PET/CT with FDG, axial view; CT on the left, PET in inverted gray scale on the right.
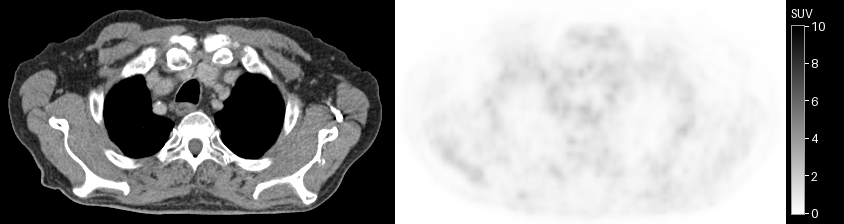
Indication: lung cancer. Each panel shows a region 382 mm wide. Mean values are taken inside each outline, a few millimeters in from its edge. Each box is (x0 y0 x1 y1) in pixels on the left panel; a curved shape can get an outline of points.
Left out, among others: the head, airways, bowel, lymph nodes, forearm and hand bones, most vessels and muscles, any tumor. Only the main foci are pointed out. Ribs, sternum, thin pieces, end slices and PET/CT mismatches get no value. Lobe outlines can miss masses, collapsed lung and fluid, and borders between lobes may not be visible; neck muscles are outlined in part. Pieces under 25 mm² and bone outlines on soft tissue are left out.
Level of the thoracic inlet.
Anatomy and uptake:
Left upper lobe: (215 74 284 158); SUVmean about 0.4
Right upper lobe: (105 76 171 156); SUVmean about 0.4
Left thyroid lobe: (198 63 217 85); SUVmean about 1.4
Right thyroid lobe: (180 67 197 80)
Left deep back muscles: (199 162 230 185); SUVmean about 0.9
Right deep back muscles: (155 160 190 187); SUVmean about 0.9
Left clavicle: (213 48 232 63); SUVmean about 0.9
Right clavicle: (167 48 190 69); SUVmean about 0.6
Left scapula: outline 333,127 337,130 336,137 323,144 321,160 315,162 303,177 305,188 315,196 312,201 305,203 288,183 276,183 264,188 256,197 254,195 260,183 291,175 306,165 317,151 319,132; SUVmean about 0.5
Right scapula: outline 52,117 67,122 69,149 100,178 125,182 127,192 100,186 85,195 77,194 74,190 84,183 85,172 66,150 64,134 50,125; SUVmean about 0.7
Sternum: (203 35 229 52) and (170 36 197 53)
Vertebrae (parts of two levels): (179 111 213 135) and outline 185,136 193,136 187,140 187,149 194,159 203,149 200,137 207,137 208,145 222,154 227,164 211,158 202,159 194,169 185,158 171,159 165,164 163,157 176,150; SUVmean about 1.4
Right ribs: (122 48 154 76) and (91 93 102 122) and (158 130 179 158) and (106 151 138 167)
Left ribs: (243 48 271 78) and (285 105 298 133) and outline 215,131 222,144 235,156 248,160 267,159 270,162 261,169 251,170 245,169 236,161 228,160 212,143 211,136